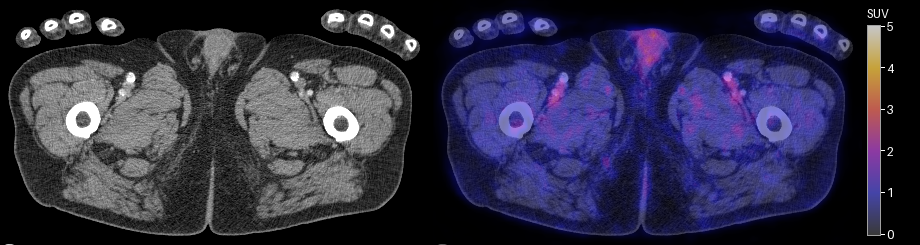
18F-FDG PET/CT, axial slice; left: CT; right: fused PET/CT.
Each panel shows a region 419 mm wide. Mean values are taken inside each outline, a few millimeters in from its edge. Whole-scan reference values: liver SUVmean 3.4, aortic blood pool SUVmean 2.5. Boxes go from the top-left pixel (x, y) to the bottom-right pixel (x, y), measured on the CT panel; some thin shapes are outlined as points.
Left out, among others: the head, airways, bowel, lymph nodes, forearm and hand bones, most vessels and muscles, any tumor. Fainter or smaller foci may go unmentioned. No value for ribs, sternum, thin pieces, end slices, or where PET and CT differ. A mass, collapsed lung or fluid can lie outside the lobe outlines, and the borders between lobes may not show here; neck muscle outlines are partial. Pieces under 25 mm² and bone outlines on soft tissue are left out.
Upper thighs.
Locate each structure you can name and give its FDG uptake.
Anatomy and uptake:
- Left gluteus maximus: (264, 155) to (356, 212); SUVmean 0.7
- Right gluteus maximus: (70, 159) to (159, 217); SUVmean 0.7
- Left femur: (324, 106) to (358, 141); SUVmean 0.8
- Right femur: (66, 101) to (100, 138); SUVmean 1.0